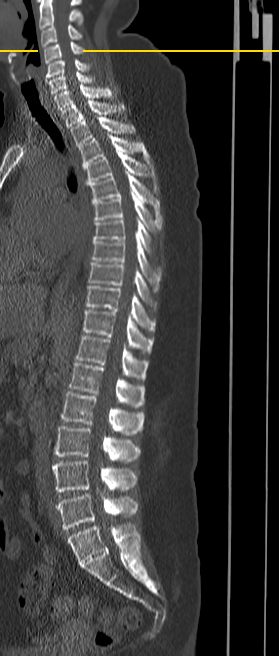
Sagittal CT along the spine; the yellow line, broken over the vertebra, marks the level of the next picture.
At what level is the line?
Level: C4.
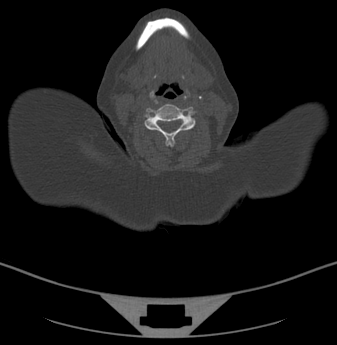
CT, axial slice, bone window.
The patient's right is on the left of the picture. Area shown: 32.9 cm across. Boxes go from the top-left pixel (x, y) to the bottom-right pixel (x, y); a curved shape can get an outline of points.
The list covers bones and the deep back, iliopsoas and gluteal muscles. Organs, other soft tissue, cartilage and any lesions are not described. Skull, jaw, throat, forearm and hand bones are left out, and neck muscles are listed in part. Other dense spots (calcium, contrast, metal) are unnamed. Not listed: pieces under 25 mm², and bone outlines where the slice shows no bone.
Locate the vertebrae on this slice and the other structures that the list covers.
C4: (144, 105) to (194, 145).